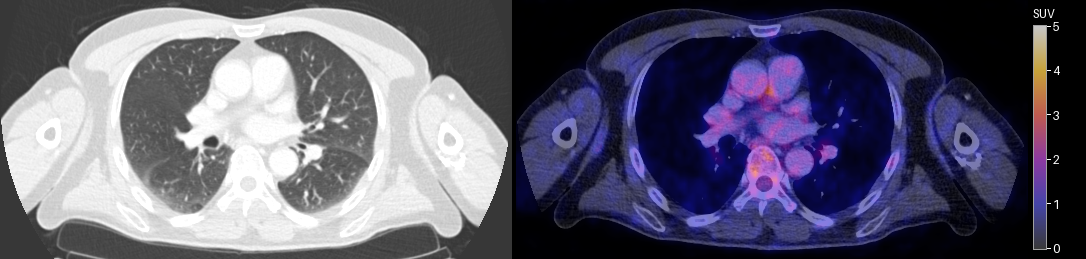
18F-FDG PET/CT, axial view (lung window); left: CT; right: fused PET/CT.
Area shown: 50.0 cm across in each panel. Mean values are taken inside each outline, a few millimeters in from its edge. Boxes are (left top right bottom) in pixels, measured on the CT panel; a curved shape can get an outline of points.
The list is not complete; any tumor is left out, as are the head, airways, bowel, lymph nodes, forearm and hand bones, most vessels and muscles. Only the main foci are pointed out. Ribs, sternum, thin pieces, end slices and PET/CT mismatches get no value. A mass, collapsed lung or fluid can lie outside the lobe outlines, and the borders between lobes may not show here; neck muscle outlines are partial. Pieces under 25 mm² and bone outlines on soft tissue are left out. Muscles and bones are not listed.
Thoracic level.
Outlined structures:
Left lower lobe: (278 146 371 213); SUVmean about 0.5
Right lower lobe: (138 144 233 213); SUVmean about 0.7
Right middle lobe: (137 101 197 153)
Left upper lobe: (255 32 377 159); SUVmean about 0.5
Right upper lobe: outline 192,38 233,38 239,42 217,61 207,93 199,102 149,102 139,107 136,133 142,148 151,154 173,153 137,176 127,160 120,125 121,101 127,80 134,67 161,44; SUVmean about 0.3
Left atrium: (246 115 270 134)
Aorta: (215 63 250 97) and (269 147 297 176); SUVmean about 1.6
Pulmonary artery: (251 57 285 99) and (192 121 219 142) and (311 147 320 157); SUVmean about 1.5